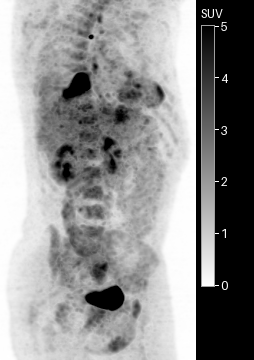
FDG PET of the trunk, maximum intensity projection, right anterior oblique view, rotated 45°, from the shoulders to the upper thighs; darker means more uptake.
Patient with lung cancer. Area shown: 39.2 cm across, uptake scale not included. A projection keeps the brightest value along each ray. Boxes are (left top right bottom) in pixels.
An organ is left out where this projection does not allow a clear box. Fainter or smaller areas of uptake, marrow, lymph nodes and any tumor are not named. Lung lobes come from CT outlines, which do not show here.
The heart is at (92 64 167 113), peak SUV 4.8 in this picture. The left kidney is at (94 128 128 183), peak above SUV 5, the top of the scale. The right kidney is at (46 139 86 191), peak above SUV 5, the top of the scale. Urinary bladder, (82 284 125 314), peak above SUV 5, the top of the scale.
Increased uptake in the right lung field, in or next to the right lower lobe covers (60 71 92 101) (peak above SUV 5, the top of the scale). Focal uptake over the right upper lobe, at (88 35 93 38): peak above SUV 5, the top of the scale. Focal uptake in the chest, near the midline, at (91 62 98 74): peak above SUV 5, the top of the scale. There is a focus of increased uptake in the lower neck or upper chest, near the midline (peak SUV 4.3 in this picture), at (97 14 102 23).
Further increased uptake at (94 262 107 278) (peak above SUV 5, the top of the scale) lies outside the named organs, though on this projection it may overlap them.